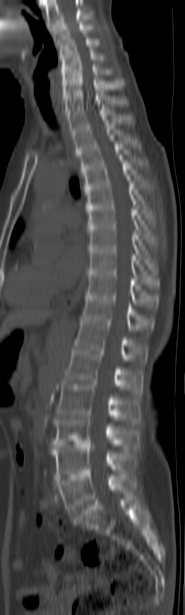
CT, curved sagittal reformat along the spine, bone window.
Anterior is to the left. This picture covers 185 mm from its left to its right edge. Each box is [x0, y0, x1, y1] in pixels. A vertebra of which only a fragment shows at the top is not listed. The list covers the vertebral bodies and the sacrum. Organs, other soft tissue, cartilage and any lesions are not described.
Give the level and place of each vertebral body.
[{"structure": "C2", "location": "[44, 0, 63, 29] (only partly shown)"}, {"structure": "C3", "location": "[54, 30, 69, 41]"}, {"structure": "C4", "location": "[60, 43, 76, 54]"}, {"structure": "C5", "location": "[62, 55, 79, 69]"}, {"structure": "C6", "location": "[62, 68, 82, 84]"}, {"structure": "C7", "location": "[63, 80, 81, 94]"}, {"structure": "T1", "location": "[66, 95, 82, 114]"}, {"structure": "T2", "location": "[68, 115, 88, 129]"}, {"structure": "T3", "location": "[73, 130, 93, 149]"}, {"structure": "T4", "location": "[78, 150, 103, 169]"}, {"structure": "T5", "location": "[84, 170, 108, 184]"}, {"structure": "T6", "location": "[85, 185, 113, 209]"}, {"structure": "T7", "location": "[89, 210, 115, 229]"}, {"structure": "T8", "location": "[90, 230, 116, 249]"}, {"structure": "T9", "location": "[89, 250, 116, 274]"}, {"structure": "T10", "location": "[88, 275, 115, 299]"}, {"structure": "T11", "location": "[83, 300, 113, 324]"}, {"structure": "T12", "location": "[75, 325, 108, 349]"}, {"structure": "L1", "location": "[66, 350, 101, 379]"}, {"structure": "L2", "location": "[57, 380, 94, 414]"}, {"structure": "L3", "location": "[56, 415, 90, 449]"}, {"structure": "L4", "location": "[55, 450, 89, 479]"}, {"structure": "L5", "location": "[59, 480, 94, 509]"}, {"structure": "sacrum and coccyx", "location": "[74, 495, 164, 604]"}]